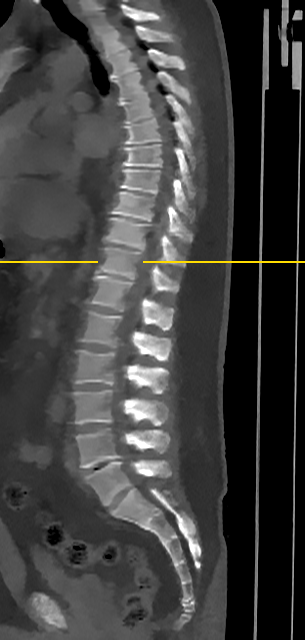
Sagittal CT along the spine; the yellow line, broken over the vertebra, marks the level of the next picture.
Level: T11.
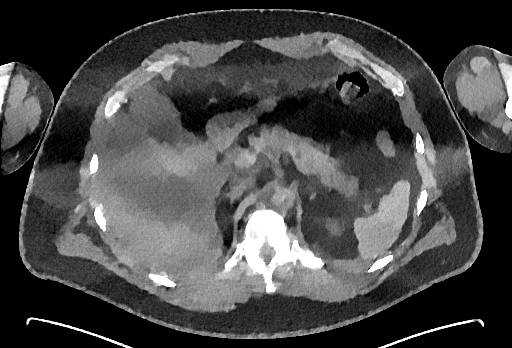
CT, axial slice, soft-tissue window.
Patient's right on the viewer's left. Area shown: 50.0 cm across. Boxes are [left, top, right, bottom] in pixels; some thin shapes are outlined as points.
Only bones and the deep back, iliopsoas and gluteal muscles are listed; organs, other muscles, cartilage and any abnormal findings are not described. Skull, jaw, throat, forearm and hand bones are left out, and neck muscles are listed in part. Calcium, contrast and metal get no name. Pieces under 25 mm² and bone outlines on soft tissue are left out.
Structures:
- Part of T10: [253, 265, 275, 292]
- T11: [242, 210, 297, 266]
- Left rib 7: [392, 82, 404, 95]
- Left rib 8: [417, 134, 422, 153]
- Left rib 9: [417, 191, 425, 215]
- Left rib 10: [365, 256, 391, 272]
- Left rib 11: [291, 241, 321, 267]
- Right rib 7: [104, 97, 119, 118]
- Right rib 8: [91, 156, 97, 173]
- Right rib 9: [95, 210, 105, 230]
- Right rib 10: [151, 274, 174, 286]
- Right rib 11: [225, 246, 242, 266]
- Left humerus: [507, 95, 511, 118]
- Left paraspinal muscles: [275, 268, 351, 298]
- Right paraspinal muscles: [186, 268, 263, 307]